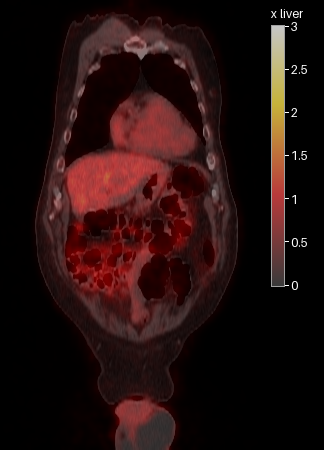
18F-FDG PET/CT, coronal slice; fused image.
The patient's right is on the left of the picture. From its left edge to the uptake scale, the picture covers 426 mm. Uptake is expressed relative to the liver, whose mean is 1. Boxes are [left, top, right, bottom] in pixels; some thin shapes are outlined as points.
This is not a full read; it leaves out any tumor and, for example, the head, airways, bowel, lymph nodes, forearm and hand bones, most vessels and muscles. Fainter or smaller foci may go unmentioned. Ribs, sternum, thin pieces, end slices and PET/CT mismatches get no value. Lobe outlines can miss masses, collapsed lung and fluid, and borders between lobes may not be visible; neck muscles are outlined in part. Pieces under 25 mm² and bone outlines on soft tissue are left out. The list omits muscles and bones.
The plane lies in the front part of the trunk.
The gallbladder is at [76, 212, 83, 221]. Liver, [67, 153, 162, 215], mean uptake on this slice 0.9 times the whole liver's mean. Right middle lobe, [66, 100, 118, 161], mean uptake 0.1 times the liver's. Left upper lobe [142, 56, 201, 133]: mean uptake 0.1 times the liver's. The right upper lobe is at [81, 53, 137, 102], mean uptake 0.1 times the liver's. Stomach, [134, 166, 170, 211], mean uptake 0.6 times the liver's. Myocardium at [176, 125, 195, 149]. Right atrium, [110, 116, 124, 140], mean uptake 0.9 times the liver's. Right ventricle, [129, 94, 187, 158], mean uptake 0.7 times the liver's.